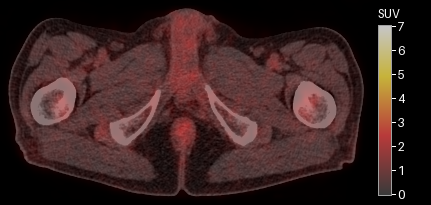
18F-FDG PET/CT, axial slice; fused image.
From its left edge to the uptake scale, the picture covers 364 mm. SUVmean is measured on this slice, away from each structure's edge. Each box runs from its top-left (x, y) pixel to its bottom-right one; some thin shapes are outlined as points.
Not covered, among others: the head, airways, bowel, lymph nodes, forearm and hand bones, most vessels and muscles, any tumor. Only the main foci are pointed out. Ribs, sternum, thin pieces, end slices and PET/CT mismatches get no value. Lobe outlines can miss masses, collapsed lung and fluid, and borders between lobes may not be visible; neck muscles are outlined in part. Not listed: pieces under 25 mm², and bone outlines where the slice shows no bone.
Pelvis.
Structures:
Left gluteus maximus: (211, 135) to (332, 181); SUVmean 0.6
Right gluteus maximus: (36, 128) to (152, 178); SUVmean 0.6
Left iliopsoas: (288, 75) to (300, 84)
Right iliopsoas: (70, 70) to (81, 81)
Left inferior pubic (ischiopubic) ramus and ischium: outline (205, 84) (231, 112) (255, 122) (252, 140) (241, 144) (228, 135) (214, 114); SUVmean 0.8
Right inferior pubic (ischiopubic) ramus and ischium: outline (156, 90) (160, 90) (160, 97) (146, 126) (127, 144) (114, 140) (111, 122) (138, 112); SUVmean 0.8
Left femur: (293, 81) to (336, 128); SUVmean 1.0
Right femur: (30, 78) to (75, 124); SUVmean 0.8